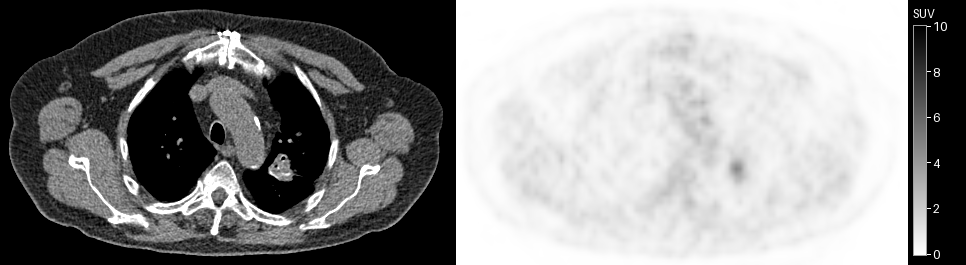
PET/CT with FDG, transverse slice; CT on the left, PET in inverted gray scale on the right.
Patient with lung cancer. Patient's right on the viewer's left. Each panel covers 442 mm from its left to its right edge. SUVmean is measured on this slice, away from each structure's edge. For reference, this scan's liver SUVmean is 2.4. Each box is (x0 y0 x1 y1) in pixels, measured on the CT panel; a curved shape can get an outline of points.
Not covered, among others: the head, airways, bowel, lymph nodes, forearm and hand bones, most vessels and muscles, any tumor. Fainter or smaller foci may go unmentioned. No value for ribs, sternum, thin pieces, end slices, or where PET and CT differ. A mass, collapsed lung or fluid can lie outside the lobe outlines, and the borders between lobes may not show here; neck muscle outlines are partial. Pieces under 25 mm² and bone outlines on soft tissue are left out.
Chest.
Outlined structures:
- Left lower lobe: (244 170 313 212); SUVmean 0.8, well below the liver
- Left upper lobe: (259 76 328 181); SUVmean 0.7, well below the liver
- Right upper lobe: (127 70 216 200); SUVmean 0.6, well below the liver
- Aorta: (214 88 263 167); SUVmean 1.9, below the liver
- Left deep back muscles: (223 212 254 234); SUVmean 1.1
- Right deep back muscles: (181 208 211 231); SUVmean 0.8
- Left scapula: outline 364,165 378,166 379,169 361,179 355,195 325,218 325,226 302,228 301,225 323,216 355,191
- Right scapula: outline 71,156 88,160 90,182 112,207 128,215 140,215 146,225 112,222 109,219 112,211 92,189 86,173 70,165; SUVmean 1.2
- Sternum: (201 36 262 71)
- Vertebrae (parts of two levels): (204 161 239 192) and (183 187 214 214) and (223 193 251 220) and (210 212 220 234); SUVmean 1.9
- Right ribs: (129 79 153 110) and (121 139 126 160) and (124 176 137 194) and outline 199,181 202,182 201,193 180,210 154,212 147,209 150,205 180,201 194,191
- Left ribs: (295 67 320 106) and (329 141 336 167) and outline 239,188 242,195 256,208 270,215 280,216 289,221 288,223 269,223 254,217 238,197 and (306 190 323 211)
Focal uptake in the chest, left of the midline, next to the left upper lobe and the left lower lobe, at (276 162 285 175): peak SUV 4.6 in this picture.